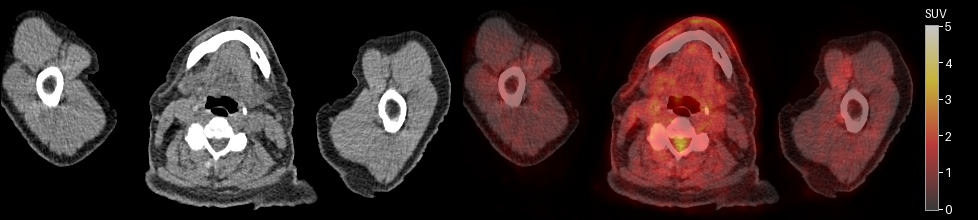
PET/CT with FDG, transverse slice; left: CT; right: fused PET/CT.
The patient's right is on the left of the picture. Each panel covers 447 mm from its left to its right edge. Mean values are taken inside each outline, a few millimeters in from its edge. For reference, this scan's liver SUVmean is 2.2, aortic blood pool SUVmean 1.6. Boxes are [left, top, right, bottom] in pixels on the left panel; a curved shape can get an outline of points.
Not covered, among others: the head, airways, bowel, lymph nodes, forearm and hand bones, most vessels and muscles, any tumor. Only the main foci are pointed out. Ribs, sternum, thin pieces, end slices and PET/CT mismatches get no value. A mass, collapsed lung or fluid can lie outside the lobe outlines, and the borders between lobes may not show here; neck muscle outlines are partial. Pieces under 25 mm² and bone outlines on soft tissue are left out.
Level of the middle cervical spine.
Left humerus [379, 88, 405, 131]: SUVmean about 0.8. Right humerus, [36, 66, 62, 106], SUVmean about 0.8. Cervical vertebrae (parts of two levels): [209, 118, 227, 128] and [186, 124, 245, 159].